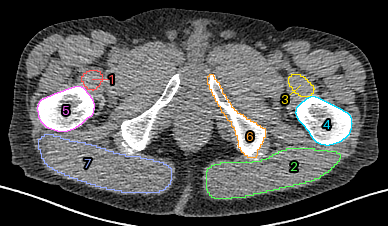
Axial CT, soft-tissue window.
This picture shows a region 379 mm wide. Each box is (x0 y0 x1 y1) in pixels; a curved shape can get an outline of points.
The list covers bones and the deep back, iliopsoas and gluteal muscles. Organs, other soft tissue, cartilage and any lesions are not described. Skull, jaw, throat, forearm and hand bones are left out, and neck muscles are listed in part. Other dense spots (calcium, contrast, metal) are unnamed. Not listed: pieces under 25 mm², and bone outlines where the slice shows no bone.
Pelvic level.
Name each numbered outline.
1: right iliopsoas muscle
2: left gluteus maximus
3: left iliopsoas muscle
4: left femur
5: right femur
6: left ischiopubic ramus and ischium
7: right gluteus maximus
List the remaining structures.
Right ischiopubic ramus and ischium: outline 175,74 179,74 179,86 170,101 157,111 145,146 127,152 121,124 153,107